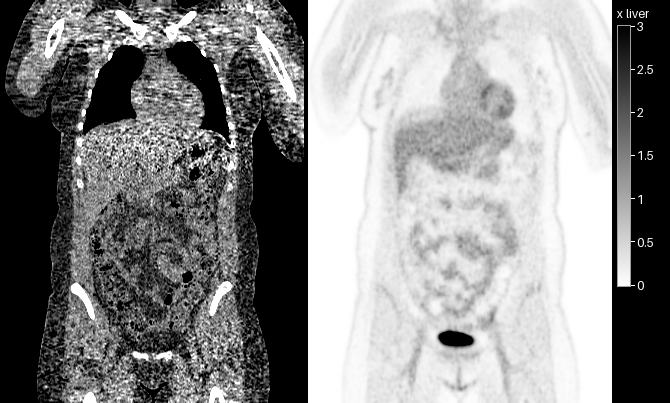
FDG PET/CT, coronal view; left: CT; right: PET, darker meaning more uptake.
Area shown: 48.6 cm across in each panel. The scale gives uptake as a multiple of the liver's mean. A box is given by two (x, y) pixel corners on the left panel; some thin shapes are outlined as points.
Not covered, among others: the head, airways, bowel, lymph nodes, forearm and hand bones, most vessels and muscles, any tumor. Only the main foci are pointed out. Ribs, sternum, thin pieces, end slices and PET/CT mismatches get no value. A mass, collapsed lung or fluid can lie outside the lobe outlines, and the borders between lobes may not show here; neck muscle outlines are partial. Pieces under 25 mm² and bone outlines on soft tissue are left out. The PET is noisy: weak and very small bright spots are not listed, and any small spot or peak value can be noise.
The plane lies in the front part of the trunk.
Outlined structures:
Gallbladder: (121, 182)-(125, 191)
Liver: (81, 122)-(206, 225); mean uptake on this slice 0.9 times the whole liver's mean
Left lower lobe: (210, 127)-(227, 141)
Right middle lobe: (82, 84)-(134, 134); mean uptake 0.3 times the liver's
Left upper lobe: (165, 42)-(225, 129); mean uptake 0.2 times the liver's
Right upper lobe: (95, 47)-(141, 87); mean uptake 0.1 times the liver's
Pancreas: (129, 169)-(180, 204); mean uptake 0.4 times the liver's
Spleen: (221, 154)-(225, 160)
Stomach: (183, 138)-(211, 172); mean uptake 0.4 times the liver's
Left thyroid lobe: (154, 7)-(156, 11)
Right thyroid lobe: (151, 7)-(153, 11)
Myocardium: outline (179, 81) (191, 82) (199, 89) (203, 100) (203, 109) (205, 110) (203, 111) (203, 118) (197, 125) (178, 124) (169, 115) (165, 100) (166, 89); mean uptake 1.0 times the liver's
Right atrium: (131, 79)-(156, 115); mean uptake 0.8 times the liver's
Left ventricle: (175, 85)-(199, 122); mean uptake 1.1 times the liver's
Right ventricle: (145, 72)-(178, 125); mean uptake 0.9 times the liver's
Left external iliac or femoral artery: (188, 328)-(194, 343)
Right external iliac or femoral artery: (110, 327)-(116, 340)
Left external iliac or femoral vein: (185, 337)-(194, 354)
Right external iliac or femoral vein: (110, 334)-(117, 355)
Pulmonary artery: (161, 66)-(177, 72); mean uptake 0.9 times the liver's
Left gluteus medius: (220, 297)-(238, 335); mean uptake 0.3 times the liver's
Right gluteus medius: (65, 305)-(77, 339); mean uptake 0.3 times the liver's
Left gluteus minimus: (215, 300)-(226, 323); mean uptake 0.3 times the liver's
Right gluteus minimus: (76, 297)-(87, 327); mean uptake 0.3 times the liver's
Left iliopsoas: (194, 289)-(215, 358); mean uptake 0.3 times the liver's
Right iliopsoas: (92, 300)-(109, 361); mean uptake 0.3 times the liver's
Left ilium: outline (223, 281) (229, 281) (230, 289) (219, 297) (214, 313) (209, 314) (216, 292); mean uptake 0.6 times the liver's
Left pubic bone near the pubic tubercle: (157, 352)-(171, 358)
Right ilium: outline (74, 283) (79, 284) (84, 294) (88, 297) (94, 315) (93, 318) (87, 313) (81, 297) (71, 291) (71, 284); mean uptake 0.6 times the liver's
Right pubic bone near the pubic tubercle: (133, 352)-(146, 358)
Left clavicle: outline (189, 12) (194, 12) (193, 18) (186, 24) (179, 26) (173, 39) (168, 39) (165, 34) (165, 28) (177, 23); mean uptake 0.6 times the liver's
Right clavicle: outline (117, 10) (125, 13) (132, 22) (144, 26) (146, 33) (141, 40) (136, 39) (131, 28) (117, 17); mean uptake 0.7 times the liver's
Left femur: (209, 385)-(224, 402); mean uptake 0.3 times the liver's
Right femur: (82, 391)-(95, 402); mean uptake 0.3 times the liver's
Left humerus: outline (256, 26) (275, 48) (293, 86) (295, 102) (288, 96) (273, 71) (259, 43) and (247, 3)-(252, 12); mean uptake 0.3 times the liver's
Right humerus: (45, 18)-(62, 58); mean uptake 0.3 times the liver's
Right ribs: (123, 38)-(128, 43) and (108, 53)-(111, 59) and (95, 69)-(99, 77) and (89, 89)-(91, 96) and (82, 110)-(84, 115) and (79, 123)-(82, 129) and (77, 139)-(81, 146) and (77, 157)-(80, 163) and (77, 179)-(83, 187)
Left ribs: (182, 35)-(188, 40) and (200, 50)-(205, 55) and (213, 64)-(217, 71) and (220, 85)-(223, 93) and (226, 107)-(229, 113) and (228, 123)-(232, 128) and (231, 141)-(234, 147) and (228, 161)-(232, 170)
Further areas of uptake in the abdomen or pelvis: (130, 330)-(164, 346); peak above 3 times the liver's mean, the top of the scale.